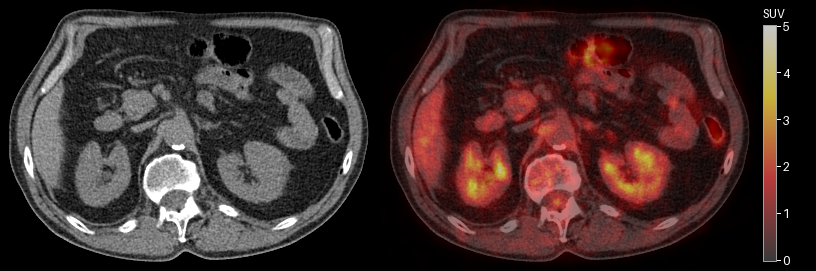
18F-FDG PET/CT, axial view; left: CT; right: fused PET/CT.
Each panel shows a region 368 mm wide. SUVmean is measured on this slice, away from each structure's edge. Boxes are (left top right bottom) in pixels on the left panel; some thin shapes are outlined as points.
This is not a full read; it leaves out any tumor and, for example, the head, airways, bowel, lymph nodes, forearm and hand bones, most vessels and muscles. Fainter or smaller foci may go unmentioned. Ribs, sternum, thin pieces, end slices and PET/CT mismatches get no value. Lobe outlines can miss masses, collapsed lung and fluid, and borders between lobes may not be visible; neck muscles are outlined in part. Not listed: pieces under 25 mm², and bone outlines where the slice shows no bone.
The slice passes through the abdomen.
Anatomy and uptake:
- Left adrenal: (201 121 219 129)
- Left kidney: (217 141 289 201); mean SUV 2.3
- Right kidney: (75 142 129 206); mean SUV 2.3
- Liver: (32 84 63 187); mean SUV 1.7
- Pancreas: (121 90 156 120); mean SUV 1.5
- Aorta: (160 116 192 146); mean SUV 1.3
- IVC: (132 122 148 131)
- Left paraspinal muscles: (190 212 266 248); mean SUV 0.6
- Right paraspinal muscles: (104 221 174 251); mean SUV 0.8
- Vertebrae (parts of two levels): (144 155 203 215) and (157 205 165 224) and (164 207 194 241); mean SUV 1.6
- Right ribs: (24 145 32 175) and (66 216 92 232) and (118 221 134 231)
- Left ribs: (344 150 351 172) and (219 205 237 215) and (275 218 297 229)
Increased uptake in or close to the right kidney lies at (117 165 120 172); SUV up to 4.6 here.